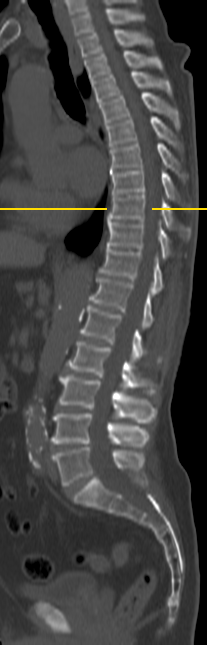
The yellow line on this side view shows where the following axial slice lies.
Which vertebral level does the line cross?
The line runs through the body of T9.
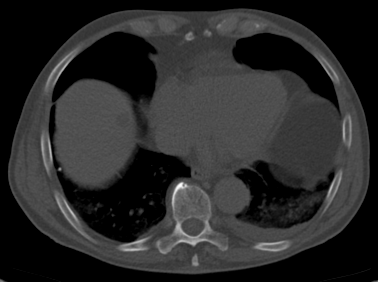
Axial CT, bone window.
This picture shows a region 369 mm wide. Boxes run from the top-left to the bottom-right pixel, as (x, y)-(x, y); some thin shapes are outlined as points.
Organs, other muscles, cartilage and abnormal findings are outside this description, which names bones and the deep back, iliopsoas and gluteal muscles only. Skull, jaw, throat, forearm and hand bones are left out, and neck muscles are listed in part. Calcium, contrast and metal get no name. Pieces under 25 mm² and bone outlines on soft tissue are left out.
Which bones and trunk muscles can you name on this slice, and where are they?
Part of T8: (192, 254)-(197, 265). T9 vertebra: (158, 183)-(228, 253). Left 6th rib: (316, 55)-(339, 83). Left 7th rib: (343, 115)-(351, 148). The left 8th rib is at (321, 170)-(342, 214). The left 9th rib is at (253, 241)-(288, 251). Right 6th rib: outline (73, 50) (75, 50) (74, 56) (61, 70) (52, 88) (44, 92) (52, 70). Right 7th rib at (41, 133)-(52, 176). Right 8th rib: outline (56, 193) (65, 200) (83, 231) (95, 243) (79, 233) (64, 216) (56, 202). Right 9th rib at (119, 237)-(150, 249). Left deep back muscles at (201, 246)-(248, 263). The right deep back muscles are at (143, 247)-(188, 263).